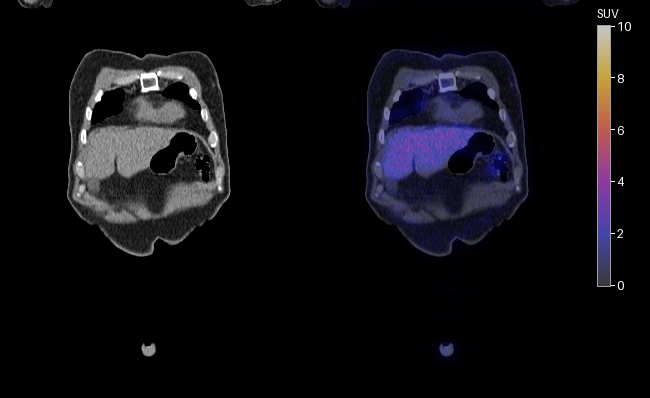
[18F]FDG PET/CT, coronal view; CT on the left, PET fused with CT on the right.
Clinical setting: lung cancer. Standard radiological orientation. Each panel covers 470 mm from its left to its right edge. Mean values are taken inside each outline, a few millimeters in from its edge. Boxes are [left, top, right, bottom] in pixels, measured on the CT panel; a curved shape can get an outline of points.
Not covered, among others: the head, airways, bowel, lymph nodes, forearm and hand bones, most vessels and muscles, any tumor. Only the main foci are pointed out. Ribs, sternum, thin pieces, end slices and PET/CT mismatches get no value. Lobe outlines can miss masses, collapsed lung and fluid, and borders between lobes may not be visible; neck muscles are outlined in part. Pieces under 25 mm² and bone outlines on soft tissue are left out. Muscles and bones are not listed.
The plane lies in the front part of the trunk.
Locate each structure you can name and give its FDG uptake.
[{"structure": "gallbladder", "location": "[87, 176, 99, 189]", "uptake": "SUVmean 0.9, well below the liver"}, {"structure": "liver", "location": "[84, 128, 177, 177]", "uptake": "SUVmean 2.3"}, {"structure": "right middle lobe", "location": "[91, 90, 122, 123]", "uptake": "SUVmean 0.8, well below the liver"}, {"structure": "left upper lobe", "location": "[163, 83, 198, 108]"}, {"structure": "stomach", "location": "[148, 131, 198, 174]", "uptake": "SUVmean 0.3, well below the liver"}, {"structure": "myocardium", "location": "[173, 105, 184, 117]"}, {"structure": "right ventricle", "location": "[138, 101, 175, 123]"}]